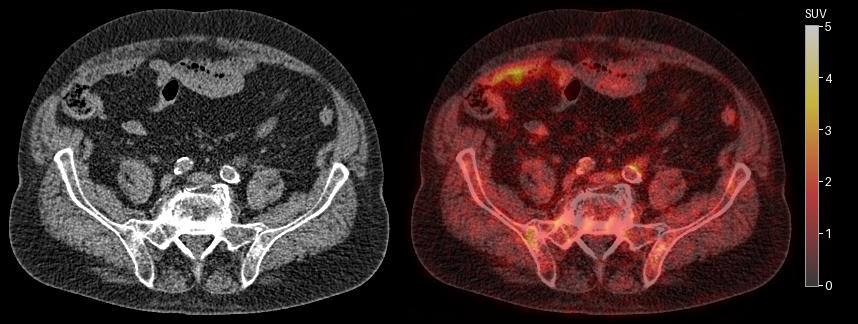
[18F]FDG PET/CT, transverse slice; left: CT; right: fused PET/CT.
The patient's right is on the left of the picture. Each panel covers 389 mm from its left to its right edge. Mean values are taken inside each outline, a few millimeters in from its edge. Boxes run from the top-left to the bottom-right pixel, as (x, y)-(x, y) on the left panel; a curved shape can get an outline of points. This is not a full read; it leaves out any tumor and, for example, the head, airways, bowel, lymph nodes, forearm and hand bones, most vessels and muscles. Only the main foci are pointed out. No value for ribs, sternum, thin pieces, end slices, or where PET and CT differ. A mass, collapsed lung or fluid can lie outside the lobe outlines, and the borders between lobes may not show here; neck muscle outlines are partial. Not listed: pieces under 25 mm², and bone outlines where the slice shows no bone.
Pelvis.
Left iliac artery, (221, 166)-(240, 183), SUVmean about 1.5. Right iliac artery: (174, 157)-(192, 174). Left iliac vein at (190, 172)-(216, 185). Right common iliac vein at (161, 175)-(172, 188). Left deep back muscles, (205, 258)-(235, 293), SUVmean about 0.8. Right deep back muscles, (157, 257)-(190, 291), SUVmean about 0.6. The right gluteus maximus is at (88, 266)-(132, 285), SUVmean about 0.5. Left gluteus medius outline (345, 186) (352, 190) (355, 208) (343, 239) (281, 268) (267, 266) (265, 260) (273, 247) (327, 214): SUVmean about 0.8. Right gluteus medius, (37, 184)-(129, 266), SUVmean about 0.9. Right gluteus minimus: (57, 177)-(64, 193). Left iliacus outline (322, 169) (326, 170) (327, 176) (317, 202) (284, 222) (275, 225) (265, 222) (268, 212) (286, 203) (294, 194) (309, 189): SUVmean about 1.2. Left psoas (247, 169)-(283, 206): SUVmean about 1.2. Right iliacus, outline (80, 166) (86, 167) (97, 184) (109, 189) (129, 207) (129, 216) (116, 219) (88, 199) (77, 174), SUVmean about 1.1. Right psoas (119, 161)-(152, 200): SUVmean about 1.2. Left ilium, outline (334, 161) (346, 167) (347, 177) (329, 205) (317, 216) (277, 237) (261, 258) (258, 273) (244, 288) (242, 263) (251, 244) (267, 228) (265, 226) (268, 229) (286, 226) (306, 214) (321, 197), SUVmean about 1.6. Right ilium outline (67, 146) (72, 147) (73, 163) (84, 196) (110, 220) (120, 224) (130, 220) (133, 230) (143, 241) (152, 258) (152, 286) (145, 285) (136, 276) (133, 260) (120, 238) (71, 199) (54, 160) (57, 152): SUVmean about 1.7. The sacrum is at (131, 207)-(263, 260) and (196, 263)-(201, 270), SUVmean about 1.7. The vertebra is at (170, 184)-(229, 214), SUVmean about 0.9.